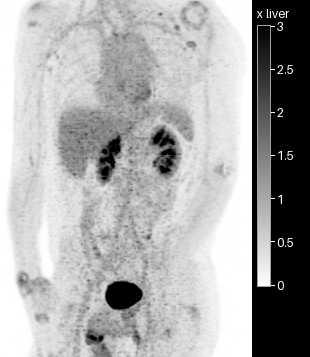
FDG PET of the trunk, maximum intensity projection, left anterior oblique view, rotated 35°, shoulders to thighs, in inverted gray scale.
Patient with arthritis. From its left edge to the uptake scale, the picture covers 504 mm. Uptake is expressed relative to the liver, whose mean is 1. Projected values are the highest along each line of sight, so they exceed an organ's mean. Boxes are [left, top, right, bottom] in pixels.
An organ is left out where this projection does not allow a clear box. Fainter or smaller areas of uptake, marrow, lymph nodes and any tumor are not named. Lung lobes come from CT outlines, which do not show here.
Visible uptake, head to foot:
- Spleen: [144, 100, 196, 147]; projected value about 1.0 x the liver's mean
- Liver: [54, 105, 140, 184]; projected value about 1.3 x the liver's mean
- Left kidney: [145, 124, 183, 180]; peak over 3 x liver, where the scale ends
- Right kidney: [91, 131, 125, 188]; peak over 3 x liver, where the scale ends
- Urinary bladder: [103, 280, 144, 311]; peak over 3 x liver, where the scale ends
A focus of increased uptake lies in the region below the hip bones, near the midline, at [86, 329, 104, 343]; peak over 3 x liver, where the scale ends.